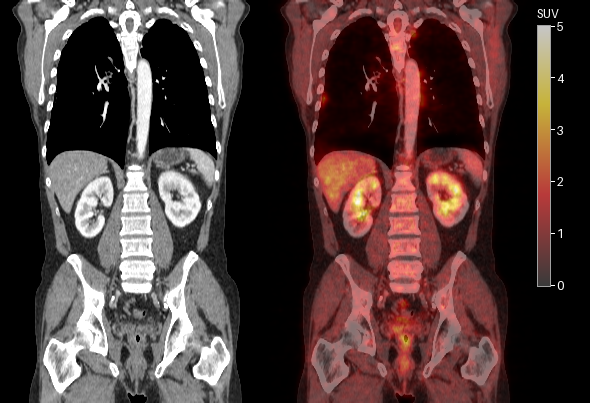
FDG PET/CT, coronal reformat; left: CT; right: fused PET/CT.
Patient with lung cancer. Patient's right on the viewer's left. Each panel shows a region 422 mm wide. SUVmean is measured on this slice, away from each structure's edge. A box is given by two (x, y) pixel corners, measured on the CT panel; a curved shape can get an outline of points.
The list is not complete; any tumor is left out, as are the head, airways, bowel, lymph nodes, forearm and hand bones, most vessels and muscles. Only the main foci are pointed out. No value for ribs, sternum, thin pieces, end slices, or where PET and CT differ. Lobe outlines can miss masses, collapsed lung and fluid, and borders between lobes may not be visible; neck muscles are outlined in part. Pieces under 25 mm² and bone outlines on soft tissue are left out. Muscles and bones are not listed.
The plane lies in the back part of the trunk.
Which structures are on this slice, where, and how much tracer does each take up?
[{"structure": "right adrenal gland", "location": "(104, 171)-(107, 173)"}, {"structure": "left kidney", "location": "(158, 171)-(199, 226)", "uptake": "SUVmean about 2.4, similar to the liver"}, {"structure": "right kidney", "location": "(75, 176)-(112, 237)", "uptake": "SUVmean about 2.2, similar to the liver"}, {"structure": "liver", "location": "(50, 152)-(107, 211)", "uptake": "SUVmean about 2.2"}, {"structure": "left lower lobe", "location": "(141, 51)-(215, 156)", "uptake": "SUVmean about 0.4, well below the liver"}, {"structure": "right lower lobe", "location": "(46, 43)-(128, 168)", "uptake": "SUVmean about 0.3, well below the liver"}, {"structure": "left upper lobe", "location": "(141, 21)-(193, 57)", "uptake": "SUVmean about 0.4, well below the liver"}, {"structure": "right upper lobe", "location": "(68, 19)-(121, 66)", "uptake": "SUVmean about 0.4, well below the liver"}, {"structure": "spleen", "location": "(181, 148)-(213, 185)", "uptake": "SUVmean about 1.5, below the liver"}, {"structure": "stomach", "location": "(153, 148)-(184, 168)", "uptake": "SUVmean about 0.9, below the liver"}, {"structure": "aorta", "location": "(136, 60)-(152, 155)", "uptake": "SUVmean about 1.6, below the liver"}]
Increased uptake in or close to the left kidney lies at (186, 187)-(188, 192); peak SUV 4.7 in this picture. On PET there is increased uptake at (87, 191)-(91, 205) and (93, 212)-(96, 215), in or next to the right kidney (highest among them: peak over SUV 5, where the scale ends).